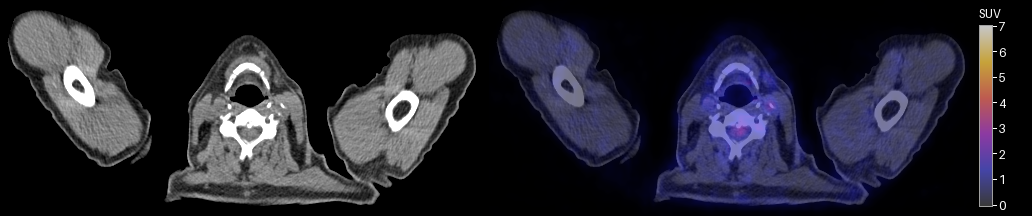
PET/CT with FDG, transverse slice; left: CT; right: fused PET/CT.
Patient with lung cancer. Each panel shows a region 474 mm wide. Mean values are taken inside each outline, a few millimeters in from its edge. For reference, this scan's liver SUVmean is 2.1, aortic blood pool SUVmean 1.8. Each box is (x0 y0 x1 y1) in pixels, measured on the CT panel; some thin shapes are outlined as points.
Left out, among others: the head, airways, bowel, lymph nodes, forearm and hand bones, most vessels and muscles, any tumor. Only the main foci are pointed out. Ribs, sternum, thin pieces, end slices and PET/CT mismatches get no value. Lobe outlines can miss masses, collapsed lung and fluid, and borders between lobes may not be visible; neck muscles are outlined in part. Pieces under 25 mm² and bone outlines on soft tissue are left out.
Middle of the neck.
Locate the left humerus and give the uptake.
At (385 90 417 132); SUVmean about 0.5.
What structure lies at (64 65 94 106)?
Right humerus, SUVmean about 0.4.
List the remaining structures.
Cervical vertebrae (parts of two levels): outline 245,110 254,110 263,116 265,125 270,123 269,116 272,115 277,124 274,137 262,138 251,148 251,157 245,155 241,160 239,142 231,135 222,134 219,128 234,125 236,116 and (221 113 231 120) and (221 122 231 126); SUVmean about 1.4